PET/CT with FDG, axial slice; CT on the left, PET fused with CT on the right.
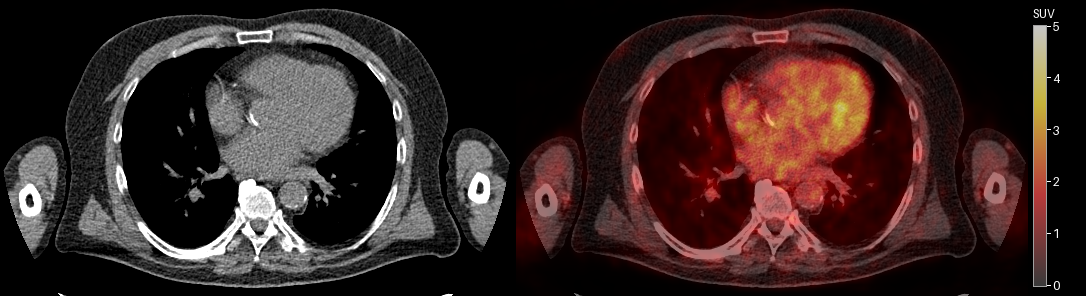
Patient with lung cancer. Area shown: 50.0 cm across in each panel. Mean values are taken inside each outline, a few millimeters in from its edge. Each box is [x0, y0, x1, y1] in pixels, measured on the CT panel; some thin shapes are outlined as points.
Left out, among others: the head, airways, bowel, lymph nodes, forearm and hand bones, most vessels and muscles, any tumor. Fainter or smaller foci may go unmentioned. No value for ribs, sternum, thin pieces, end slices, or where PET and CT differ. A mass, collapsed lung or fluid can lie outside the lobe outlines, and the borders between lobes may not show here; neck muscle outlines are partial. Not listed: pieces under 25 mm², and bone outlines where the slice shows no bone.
Thoracic level.
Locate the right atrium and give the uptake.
At [206, 85, 243, 133]; SUVmean 2.1.
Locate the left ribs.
At [368, 64, 385, 83] and [394, 102, 400, 119] and [397, 139, 405, 164] and outline 395,185 396,192 393,201 376,229 362,243 346,249 360,241 371,230 378,213 and outline 279,211 285,224 311,249 301,252 294,247 276,224.
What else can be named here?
Aorta: [278, 180, 307, 209] and [249, 100, 271, 124]; SUVmean 1.8
Right middle lobe: [123, 48, 242, 159]; SUVmean 0.7
Right ribs: [124, 79, 137, 99] and [114, 125, 120, 143] and [117, 167, 126, 193] and outline 237,211 242,223 224,250 194,258 181,258 158,249 138,224 164,244 178,250 197,250 222,235 234,222
Right ventricle: [240, 54, 313, 98]; SUVmean 1.8
Vertebrae (parts of two levels): [240, 187, 274, 215] and [264, 222, 276, 233] and [243, 224, 254, 233] and [249, 234, 271, 253] and [280, 239, 291, 250]
Left lower lobe: [294, 162, 393, 243]; SUVmean 0.7
Right humerus: [19, 184, 41, 216]; SUVmean 0.6
Right lower lobe: [121, 131, 237, 247]; SUVmean 0.7
Left atrium: [228, 127, 302, 176]; SUVmean 2.1
Right deep back muscles: [217, 242, 251, 266]; SUVmean 0.8
Left deep back muscles: [263, 244, 303, 266]; SUVmean 0.8
Myocardium: outline 321,65 336,68 344,74 353,94 353,109 339,138 315,150 303,142 322,134 334,121 340,104 334,82 327,76 315,79 296,107 280,103 278,97 306,71; SUVmean 2.6
Left humerus: [468, 172, 489, 203]; SUVmean 0.7
Left upper lobe: [312, 45, 396, 166]; SUVmean 0.5
Left ventricle: [275, 77, 339, 141]; SUVmean 2.5
Sternum: [236, 30, 272, 43]